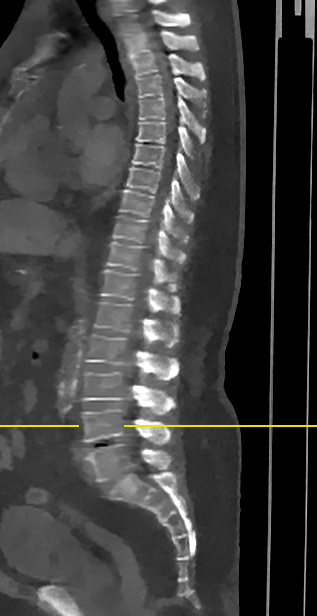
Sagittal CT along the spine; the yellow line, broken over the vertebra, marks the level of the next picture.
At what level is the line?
The slice is at L4.
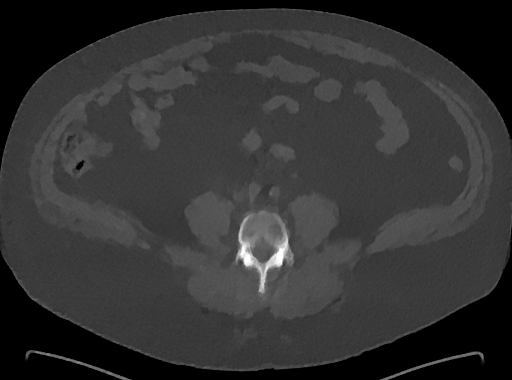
Transverse CT slice, bone window.
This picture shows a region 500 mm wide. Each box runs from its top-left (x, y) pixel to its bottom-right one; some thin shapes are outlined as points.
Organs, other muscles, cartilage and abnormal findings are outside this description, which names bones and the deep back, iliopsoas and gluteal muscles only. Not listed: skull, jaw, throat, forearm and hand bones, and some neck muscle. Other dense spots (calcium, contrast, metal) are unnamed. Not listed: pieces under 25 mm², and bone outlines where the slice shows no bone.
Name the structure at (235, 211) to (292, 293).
L4 vertebra.
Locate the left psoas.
At (291, 195) to (334, 247).
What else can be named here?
Left deep back muscles: (269, 261) to (337, 316)
Right deep back muscles: (191, 266) to (257, 313)
Right psoas: (191, 195) to (231, 248)